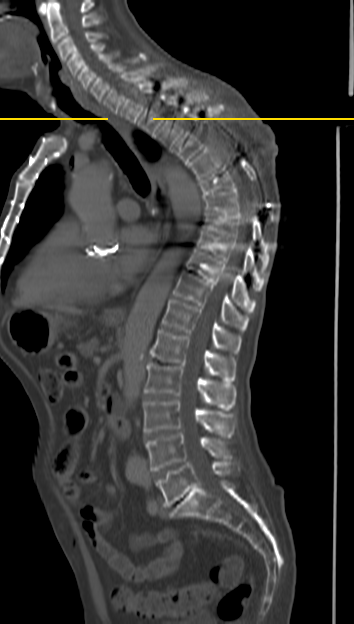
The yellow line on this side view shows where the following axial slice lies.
Level: T2.
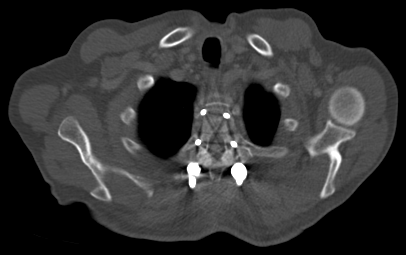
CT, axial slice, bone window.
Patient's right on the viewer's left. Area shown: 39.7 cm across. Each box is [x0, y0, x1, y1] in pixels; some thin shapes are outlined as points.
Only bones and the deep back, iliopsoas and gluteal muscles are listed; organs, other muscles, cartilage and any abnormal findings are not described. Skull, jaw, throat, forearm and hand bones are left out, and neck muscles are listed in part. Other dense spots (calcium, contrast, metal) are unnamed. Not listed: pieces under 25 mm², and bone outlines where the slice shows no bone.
| Structure | Location |
|---|---|
| part of T1 | [200, 91, 231, 106] |
| T2 | [200, 108, 233, 137] |
| part of T3 | [221, 137, 231, 143] |
| left clavicle | [246, 34, 272, 57] |
| right clavicle | [158, 27, 195, 48] |
| left humerus | [327, 85, 365, 128] |
| left scapula | outline 327,120 354,128 355,134 339,145 342,160 334,189 321,198 328,158 313,157 303,140 321,131 |
| right scapula | outline 68,116 78,120 94,152 105,163 139,177 147,184 151,196 148,198 144,190 128,177 113,172 105,175 111,199 102,200 92,195 96,183 94,177 77,149 58,134 61,122 |
| right ribs | [138, 76, 153, 90] and [121, 108, 134, 124] and [121, 138, 140, 153] |
| left ribs | [274, 84, 288, 97] and [283, 119, 297, 130] and outline 239,135 256,148 284,147 287,148 287,152 279,157 259,153 250,155 241,146 |